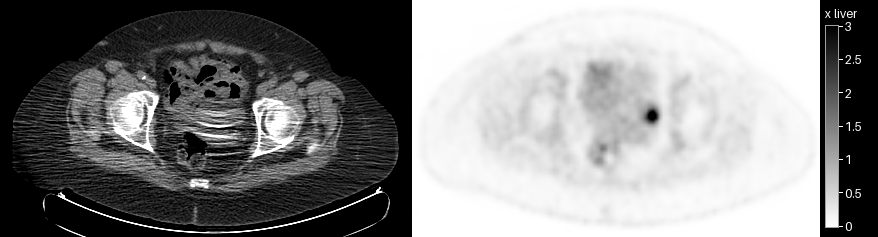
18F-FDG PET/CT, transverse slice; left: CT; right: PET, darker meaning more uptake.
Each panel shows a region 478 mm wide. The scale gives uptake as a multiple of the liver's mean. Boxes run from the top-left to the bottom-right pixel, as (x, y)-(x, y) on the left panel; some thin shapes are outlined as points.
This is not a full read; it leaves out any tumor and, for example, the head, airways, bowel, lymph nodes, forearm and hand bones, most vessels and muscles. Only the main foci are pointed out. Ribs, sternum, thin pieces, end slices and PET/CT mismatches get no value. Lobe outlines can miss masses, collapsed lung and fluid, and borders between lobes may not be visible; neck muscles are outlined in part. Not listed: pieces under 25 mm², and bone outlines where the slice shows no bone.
Pelvic level.
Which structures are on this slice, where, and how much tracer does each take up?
Left external iliac or femoral artery at (267, 79)-(276, 87). Right external iliac or femoral artery at (137, 71)-(145, 79). Left external iliac or femoral vein: (256, 83)-(267, 95). The right external iliac or femoral vein is at (145, 78)-(155, 88). Left gluteus maximus, outline (322, 151) (329, 152) (329, 158) (318, 169) (242, 191) (229, 191) (224, 188) (228, 180) (244, 172) (296, 161), about 0.3 x liver. The right gluteus maximus is at outline (76, 137) (108, 151) (144, 158) (173, 175) (178, 185) (172, 189) (166, 188) (130, 173) (85, 160) (73, 149), about 0.3 x liver. Right gluteus medius, (69, 86)-(91, 135), about 0.4 x liver. Left gluteus minimus: (306, 101)-(317, 131). The right gluteus minimus is at (88, 100)-(110, 134). Left iliopsoas muscle, (267, 81)-(298, 99), about 0.3 x liver. Right iliopsoas muscle (115, 70)-(142, 89): about 0.4 x liver. Left pelvic bone around the acetabulum, (252, 98)-(292, 157), about 0.6 x liver. Right pelvic bone around the acetabulum (115, 91)-(157, 151): about 0.6 x liver. Coccyx or lowest sacrum: (190, 179)-(207, 187). The left femur is at (265, 104)-(299, 140) and (310, 144)-(315, 149), about 0.2 x liver. Right femur (110, 96)-(143, 129): about 0.3 x liver.
There is also increased uptake at (234, 109)-(245, 122) (peak above the display maximum of 3 x liver).